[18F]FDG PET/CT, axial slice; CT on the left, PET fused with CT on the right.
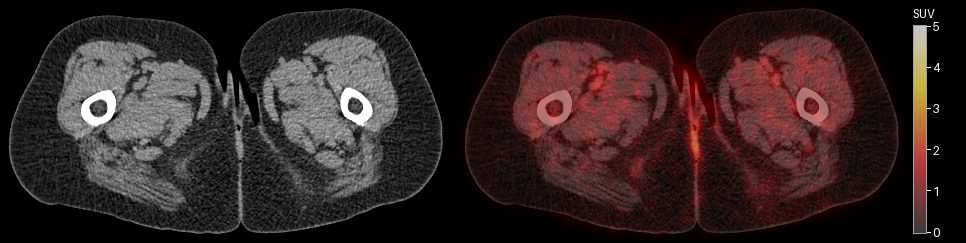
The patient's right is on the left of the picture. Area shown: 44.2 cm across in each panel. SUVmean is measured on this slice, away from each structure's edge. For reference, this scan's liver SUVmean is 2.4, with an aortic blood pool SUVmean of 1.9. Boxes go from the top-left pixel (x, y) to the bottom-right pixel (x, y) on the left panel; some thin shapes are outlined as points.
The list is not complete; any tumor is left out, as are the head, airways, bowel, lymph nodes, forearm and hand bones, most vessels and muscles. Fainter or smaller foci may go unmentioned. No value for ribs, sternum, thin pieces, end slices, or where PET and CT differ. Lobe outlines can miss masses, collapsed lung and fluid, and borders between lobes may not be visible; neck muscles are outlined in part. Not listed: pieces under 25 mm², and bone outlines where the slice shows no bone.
Upper thighs.
Left gluteus maximus (343, 144) to (374, 185): SUVmean about 0.5. The right gluteus maximus is at (86, 143) to (168, 199), SUVmean about 0.5. Left femur (341, 88) to (372, 124): SUVmean about 1.0. Right femur (81, 90) to (115, 125): SUVmean about 1.1.